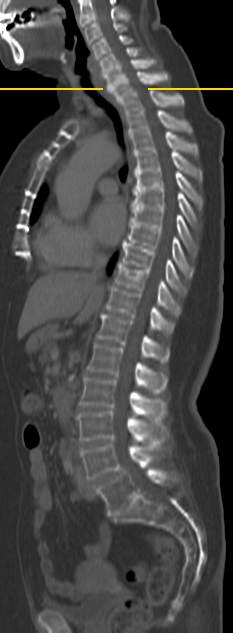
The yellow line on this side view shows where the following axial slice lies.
The line runs through the body of C7.
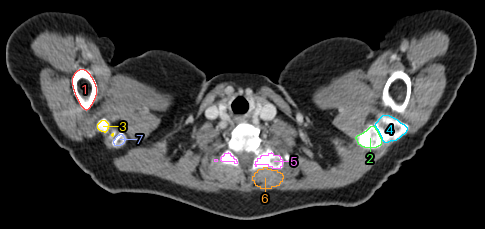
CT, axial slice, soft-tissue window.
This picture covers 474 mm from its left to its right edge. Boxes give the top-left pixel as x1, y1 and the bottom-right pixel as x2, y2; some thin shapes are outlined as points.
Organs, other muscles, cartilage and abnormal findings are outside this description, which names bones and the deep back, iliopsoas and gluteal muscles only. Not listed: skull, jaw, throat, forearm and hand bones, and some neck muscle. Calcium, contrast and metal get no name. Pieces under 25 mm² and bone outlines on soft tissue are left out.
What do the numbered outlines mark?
1: right humerus
2: left clavicle
3: right scapula
4: left scapula
5: T1
6: left paraspinal muscles (part)
7: right clavicle
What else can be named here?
C7: x1=229 y1=125 x2=260 y2=151
Left humerus: x1=383 y1=70 x2=410 y2=113
Right paraspinal muscles (part): x1=211 y1=165 x2=240 y2=186